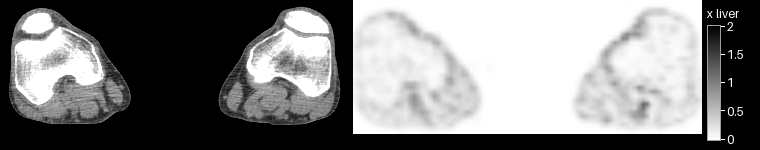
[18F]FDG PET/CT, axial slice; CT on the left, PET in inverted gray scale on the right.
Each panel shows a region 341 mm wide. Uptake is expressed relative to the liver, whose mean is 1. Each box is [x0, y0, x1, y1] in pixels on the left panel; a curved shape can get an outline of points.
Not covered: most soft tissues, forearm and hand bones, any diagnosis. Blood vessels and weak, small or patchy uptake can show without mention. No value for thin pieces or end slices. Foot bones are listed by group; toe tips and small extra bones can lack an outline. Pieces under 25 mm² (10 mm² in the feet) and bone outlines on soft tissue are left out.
Level of the knees.
Left femur, [247, 28, 330, 97], about 0.1 x liver. Right femur [14, 27, 102, 104]: about 0.2 x liver. The left kneecap is at [285, 11, 327, 32], about 0.2 x liver. Right kneecap, [21, 13, 53, 33], about 0.2 x liver.